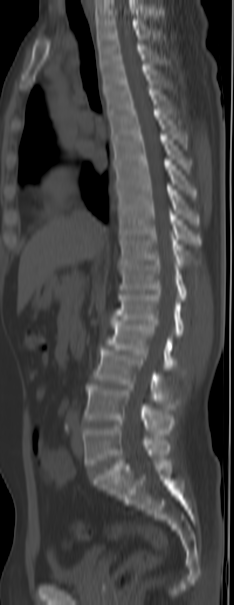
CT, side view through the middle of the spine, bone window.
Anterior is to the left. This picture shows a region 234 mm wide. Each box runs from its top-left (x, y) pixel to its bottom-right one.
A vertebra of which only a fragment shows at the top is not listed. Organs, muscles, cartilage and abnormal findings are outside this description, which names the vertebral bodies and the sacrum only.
Vertebral bodies, top to bottom:
T1: (95, 0) to (114, 16) (only partly shown)
T2: (97, 20) to (117, 39)
T3: (98, 44) to (120, 64)
T4: (102, 65) to (125, 86)
T5: (105, 85) to (132, 110)
T6: (110, 114) to (139, 134)
T7: (113, 138) to (145, 159)
T8: (116, 160) to (150, 184)
T9: (119, 185) to (152, 209)
T10: (119, 213) to (155, 234)
T11: (121, 240) to (157, 261)
T12: (122, 265) to (159, 289)
L1: (121, 295) to (158, 320)
L2: (113, 323) to (152, 354)
L3: (96, 350) to (141, 384)
L4: (85, 385) to (128, 419)
L5: (83, 430) to (122, 464)
Sacrum and coccyx: (94, 460) to (199, 594)